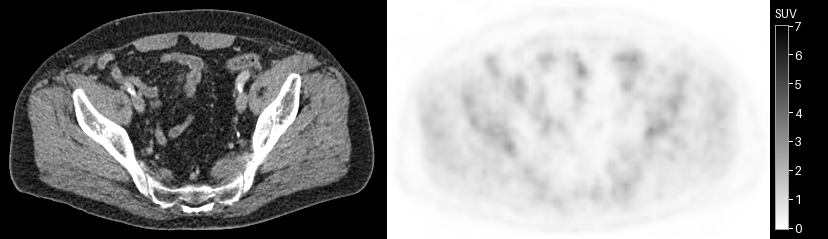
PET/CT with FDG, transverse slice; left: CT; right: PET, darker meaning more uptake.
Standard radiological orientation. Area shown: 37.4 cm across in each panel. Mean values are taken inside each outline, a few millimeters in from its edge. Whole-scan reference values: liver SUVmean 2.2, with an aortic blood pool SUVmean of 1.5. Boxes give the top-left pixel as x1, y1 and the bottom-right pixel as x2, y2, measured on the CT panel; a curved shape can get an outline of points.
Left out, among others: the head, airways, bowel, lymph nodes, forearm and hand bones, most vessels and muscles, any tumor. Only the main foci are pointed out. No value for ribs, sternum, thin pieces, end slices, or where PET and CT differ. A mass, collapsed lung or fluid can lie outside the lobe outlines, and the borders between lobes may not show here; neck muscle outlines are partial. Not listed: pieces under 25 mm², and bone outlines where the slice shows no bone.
Pelvic level.
The left iliac artery is at x1=236 y1=71 x2=250 y2=90. The right iliac artery is at x1=124 y1=83 x2=133 y2=94. Left iliac vein: x1=236 y1=91 x2=247 y2=111. Right iliac vein at x1=131 y1=92 x2=144 y2=111. The left gluteus maximus is at outline 333,158 341,158 344,165 343,173 335,179 278,194 260,207 242,210 242,201 274,174, SUVmean 0.6. The right gluteus maximus is at outline 45,166 81,172 141,195 155,208 155,214 144,216 57,187 45,180, SUVmean 0.7. Left gluteus medius, x1=270 y1=81 x2=346 y2=167, SUVmean 1.0. Right gluteus medius, outline 37,95 47,97 53,119 65,137 115,166 116,173 102,174 87,168 45,165 37,154 31,117 31,100, SUVmean 1.1. Left gluteus minimus, outline 311,77 323,81 317,111 298,133 282,137 304,105 305,81, SUVmean 0.8. The right gluteus minimus is at outline 54,91 66,95 73,119 106,153 99,154 84,147 62,127 54,107, SUVmean 0.8. Left iliopsoas x1=248 y1=54 x2=306 y2=110: SUVmean 0.8. Right iliopsoas x1=68 y1=75 x2=129 y2=122: SUVmean 0.9. The left ilium is at outline 291,74 300,77 297,113 256,165 252,182 244,190 244,172 254,151 257,120 278,96, SUVmean 1.7. Right ilium outline 76,89 86,95 97,112 124,129 133,157 143,165 141,170 146,187 139,190 128,169 80,127 73,99: SUVmean 1.7. Sacrum x1=148 y1=175 x2=243 y2=211: SUVmean 1.0.